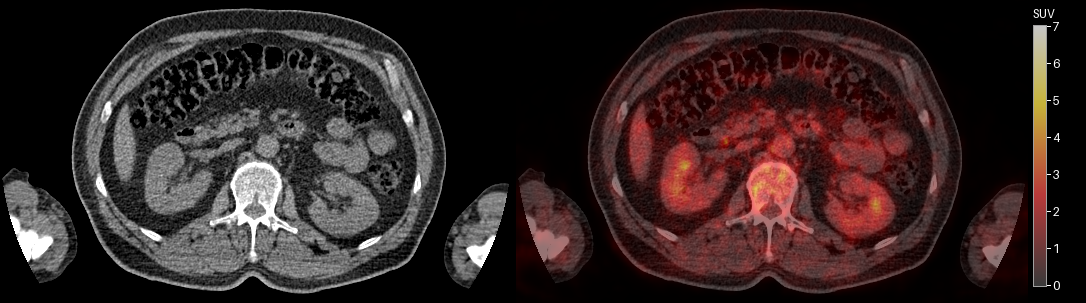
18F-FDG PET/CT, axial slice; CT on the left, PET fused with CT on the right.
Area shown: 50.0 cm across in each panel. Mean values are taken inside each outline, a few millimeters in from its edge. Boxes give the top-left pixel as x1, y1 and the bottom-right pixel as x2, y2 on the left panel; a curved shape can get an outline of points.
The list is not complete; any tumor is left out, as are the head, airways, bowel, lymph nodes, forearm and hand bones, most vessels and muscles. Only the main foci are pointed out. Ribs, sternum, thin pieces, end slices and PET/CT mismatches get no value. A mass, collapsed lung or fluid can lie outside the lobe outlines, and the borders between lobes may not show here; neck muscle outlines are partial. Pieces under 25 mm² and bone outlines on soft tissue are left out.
Abdominal level.
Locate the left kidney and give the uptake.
At x1=309 y1=173 x2=379 y2=234; SUVmean about 2.3.
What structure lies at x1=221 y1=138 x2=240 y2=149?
Inferior vena cava.
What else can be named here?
Vertebra: outline 249,163 268,164 279,173 280,189 273,212 296,229 294,232 282,226 274,229 258,222 254,227 254,259 251,257 252,229 247,220 242,223 237,219 211,223 230,215 237,208 231,181 234,173; SUVmean about 2.7
Right ribs: x1=101 y1=106 x2=110 y2=119 and x1=97 y1=175 x2=105 y2=194 and x1=141 y1=229 x2=159 y2=239
Left humerus: x1=467 y1=237 x2=493 y2=266; SUVmean about 0.6
Right kidney: x1=144 y1=143 x2=211 y2=212; SUVmean about 2.4
Right humerus: x1=35 y1=236 x2=51 y2=256
Right psoas: x1=214 y1=186 x2=227 y2=209
Liver: x1=114 y1=104 x2=134 y2=179; SUVmean about 1.7
Aorta: x1=255 y1=135 x2=279 y2=155; SUVmean about 2.2
Left psoas: x1=283 y1=187 x2=294 y2=214
Left ribs: x1=403 y1=110 x2=411 y2=125 and x1=414 y1=175 x2=419 y2=191 and x1=358 y1=237 x2=380 y2=248
Pancreas: x1=212 y1=113 x2=257 y2=135; SUVmean about 1.5
Left deep back muscles: x1=258 y1=232 x2=340 y2=276; SUVmean about 0.9
Right deep back muscles: x1=166 y1=227 x2=248 y2=271; SUVmean about 0.9